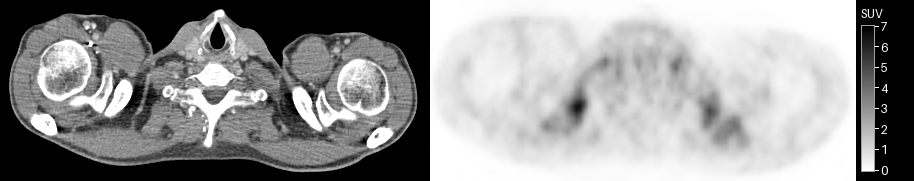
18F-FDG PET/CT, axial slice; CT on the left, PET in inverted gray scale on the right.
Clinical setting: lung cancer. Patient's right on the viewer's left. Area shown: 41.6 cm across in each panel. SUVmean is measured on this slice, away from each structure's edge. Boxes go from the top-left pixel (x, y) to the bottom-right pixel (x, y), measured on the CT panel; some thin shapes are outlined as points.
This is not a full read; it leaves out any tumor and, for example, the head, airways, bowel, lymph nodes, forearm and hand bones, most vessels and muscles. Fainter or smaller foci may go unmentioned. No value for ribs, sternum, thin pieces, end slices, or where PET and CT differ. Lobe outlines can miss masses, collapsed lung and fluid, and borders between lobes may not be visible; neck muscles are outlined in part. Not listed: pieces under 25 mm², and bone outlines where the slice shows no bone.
Lower neck.
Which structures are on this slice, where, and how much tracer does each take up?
Structures:
- Left thyroid lobe: (234, 41) to (245, 58)
- Right thyroid lobe: (189, 39) to (202, 60)
- Left deep back muscles (part): (218, 111) to (250, 141); SUVmean about 0.9
- Right deep back muscles (part): (172, 111) to (204, 137); SUVmean about 1.2
- Left clavicle: (293, 87) to (322, 130); SUVmean about 1.2
- Right clavicle: (104, 80) to (131, 115); SUVmean about 1.0
- Left humerus: (337, 59) to (389, 115); SUVmean about 0.5
- Right humerus: (37, 40) to (90, 101); SUVmean about 0.4
- Left scapula: (316, 92) to (360, 127) and (367, 127) to (392, 147); SUVmean about 0.8
- Right scapula: outline (106, 74) (110, 78) (111, 91) (103, 113) (98, 113) (89, 104) (75, 106) (65, 102) (81, 92) (87, 96) (95, 94) and (31, 114) to (56, 135); SUVmean about 0.9
- Vertebrae (parts of two levels): (192, 65) to (234, 85) and outline (177, 88) (183, 91) (197, 89) (205, 102) (212, 106) (229, 91) (253, 92) (256, 102) (229, 105) (221, 111) (211, 131) (210, 145) (206, 145) (208, 114) (196, 104) (191, 108) (188, 102) (172, 101); SUVmean about 1.7
- Right rib: (163, 86) to (173, 96)
- Left rib: (256, 90) to (267, 99)
Focal uptake in the lower neck, far right of the midline, at (138, 93) to (155, 121): peak SUV 6.6 in this picture. There is a focus of increased uptake in the lower neck, far left of the midline (peak SUV 5.0 in this picture), at (275, 105) to (285, 122).